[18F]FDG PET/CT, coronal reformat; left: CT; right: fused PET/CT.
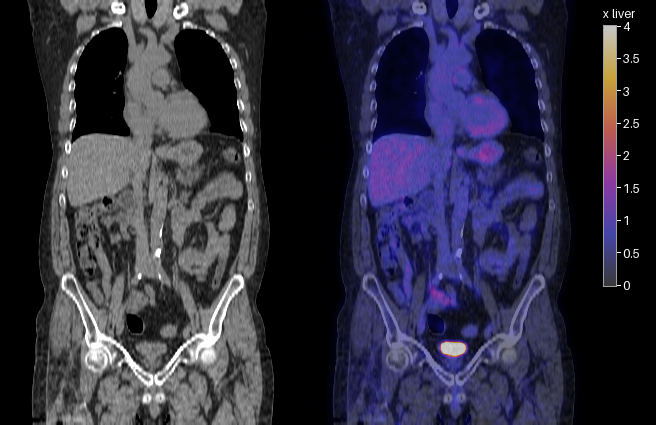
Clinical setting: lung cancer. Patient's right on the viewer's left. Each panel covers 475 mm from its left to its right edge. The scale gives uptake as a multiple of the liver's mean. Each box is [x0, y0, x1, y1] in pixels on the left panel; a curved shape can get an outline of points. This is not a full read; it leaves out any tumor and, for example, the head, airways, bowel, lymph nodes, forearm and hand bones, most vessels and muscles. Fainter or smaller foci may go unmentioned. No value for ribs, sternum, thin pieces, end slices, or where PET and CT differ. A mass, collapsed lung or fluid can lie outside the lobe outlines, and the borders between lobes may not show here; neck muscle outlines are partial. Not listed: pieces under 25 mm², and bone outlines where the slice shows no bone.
The plane lies in the middle of the trunk.
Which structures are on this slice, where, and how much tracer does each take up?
| Structure | Location | Uptake |
|---|---|---|
| urinary bladder | [137, 344, 166, 358] | peak over 4 x liver, where the scale ends |
| liver | [67, 134, 150, 205] | here 1.1 times the whole liver's mean |
| left lower lobe | [236, 134, 242, 140] | - |
| right middle lobe | [73, 94, 128, 136] | mean uptake 0.3 times the liver's |
| left upper lobe | [175, 28, 241, 133] | mean uptake 0.2 times the liver's |
| right upper lobe | [75, 28, 127, 102] | mean uptake 0.2 times the liver's |
| pancreas | [182, 166, 204, 183] | mean uptake 0.5 times the liver's |
| stomach | [162, 141, 202, 168] | mean uptake 1.2 times the liver's |
| left thyroid lobe | [152, 0, 168, 27] | mean uptake 0.6 times the liver's |
| right thyroid lobe | [131, 0, 146, 24] | mean uptake 0.6 times the liver's |
| myocardium | outline 176,91 186,91 187,94 193,94 205,109 207,124 194,136 168,136 165,133 164,128 167,128 168,131 175,131 176,134 182,134 183,131 191,131 192,128 197,127 200,121 200,112 188,99 168,99 170,94 175,94 | mean uptake 0.8 times the liver's |
| left atrium | [161, 119, 163, 124] | - |
| right atrium | [123, 100, 155, 133] | mean uptake 0.8 times the liver's |
| left ventricle | [157, 100, 199, 133] | mean uptake 0.9 times the liver's |
| aorta | [129, 47, 169, 111] and [150, 184, 167, 252] | mean uptake 0.8 times the liver's |
| left iliac artery | [155, 259, 169, 286] | - |
| left external iliac artery | [187, 325, 189, 330] | - |
| right iliac artery | [132, 275, 140, 286] and [116, 306, 123, 324] | - |
| left common iliac vein | [144, 262, 157, 277] | - |
| left external iliac or femoral vein | [183, 328, 188, 340] | - |
| right common iliac vein | [135, 262, 143, 274] | - |
| right external iliac vein | [116, 322, 123, 336] | - |
| inferior vena cava | [132, 166, 147, 255] and [133, 131, 151, 155] | mean uptake 0.7 times the liver's |
| portal and splenic vein | [176, 172, 183, 180] | - |
| pulmonary artery | [151, 69, 168, 86] | mean uptake 0.8 times the liver's |
| left gluteus medius | [238, 297, 253, 343] | mean uptake 0.3 times the liver's |
| right gluteus medius | [50, 300, 68, 349] | mean uptake 0.4 times the liver's |
| left gluteus minimus | [225, 300, 237, 349] | mean uptake 0.3 times the liver's |
| right gluteus minimus | [67, 297, 81, 349] | mean uptake 0.4 times the liver's |
| left iliopsoas | outline 181,287 186,287 197,309 205,309 206,306 210,306 224,287 223,296 214,309 213,315 210,316 207,327 205,330 200,330 199,333 193,333 and [209, 356, 226, 383] | mean uptake 0.3 times the liver's |
| right iliopsoas | outline 117,281 120,281 121,284 120,305 112,325 111,336 105,336 99,330 99,325 94,316 91,315 89,306 86,305 83,299 82,291 98,309 107,309 113,293 113,287 and [80, 372, 94, 396] | mean uptake 0.4 times the liver's |
| left ilium, acetabulum and pubic bone | outline 234,275 241,275 243,286 227,303 217,340 213,340 212,343 210,340 209,343 206,343 198,353 197,358 193,358 192,361 178,361 166,380 160,386 157,386 154,375 163,371 180,347 190,341 195,334 208,333 212,316 | mean uptake 0.4 times the liver's |
| right hip bone | outline 67,272 69,275 73,275 79,293 89,309 99,333 104,334 105,337 111,337 112,341 123,347 136,366 151,375 153,383 150,386 146,386 137,377 126,361 123,361 122,365 111,365 111,362 105,358 103,352 99,352 98,349 91,349 88,346 85,340 86,328 80,315 80,309 75,300 65,290 62,290 61,281 63,275 66,275 | mean uptake 0.4 times the liver's |
| left clavicle | [173, 3, 187, 18] | - |
| right clavicle | [112, 3, 124, 15] | - |
| left femur | [200, 347, 215, 361] | - |
| right femur | [85, 347, 107, 371] | mean uptake 0.2 times the liver's |
| right ribs | [108, 22, 120, 27] and [91, 31, 98, 36] and [77, 47, 82, 52] and [71, 62, 76, 71] and [69, 81, 74, 90] and [69, 100, 74, 111] and [69, 119, 74, 130] and [65, 141, 69, 152] and [62, 169, 66, 177] and [59, 194, 64, 202] | - |
| left ribs | [183, 22, 196, 27] and [206, 31, 213, 36] and [222, 44, 228, 52] and [230, 59, 236, 68] and [235, 81, 240, 86] and [237, 100, 243, 108] and [241, 122, 246, 130] and [244, 147, 248, 155] and [246, 172, 250, 180] and [248, 200, 253, 208] | - |